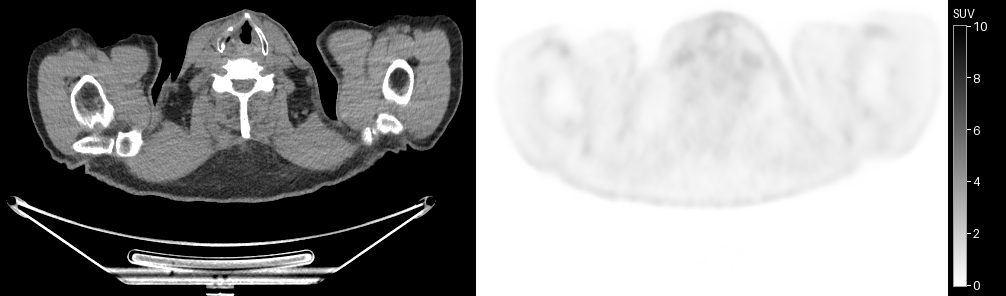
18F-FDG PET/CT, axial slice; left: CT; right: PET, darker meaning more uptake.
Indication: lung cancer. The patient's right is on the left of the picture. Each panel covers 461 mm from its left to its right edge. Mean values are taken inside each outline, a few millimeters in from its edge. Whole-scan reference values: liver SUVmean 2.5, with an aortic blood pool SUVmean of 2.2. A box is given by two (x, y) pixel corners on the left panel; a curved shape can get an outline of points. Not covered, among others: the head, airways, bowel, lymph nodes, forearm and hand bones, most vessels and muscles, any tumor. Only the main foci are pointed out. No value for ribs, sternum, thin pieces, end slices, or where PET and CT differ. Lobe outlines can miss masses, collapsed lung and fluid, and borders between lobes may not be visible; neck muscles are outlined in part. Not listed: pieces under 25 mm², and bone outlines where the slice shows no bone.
Middle of the neck.
| Structure | Location | Uptake |
|---|---|---|
| left paraspinal muscles (part) | (251, 104)-(273, 135) | mean SUV 0.9 |
| right paraspinal muscles (part) | (205, 106)-(233, 139) | mean SUV 0.9 |
| left clavicle | (364, 130)-(370, 139) | - |
| right clavicle | (115, 131)-(141, 154) | mean SUV 0.6 |
| left humerus | (383, 59)-(413, 105) | mean SUV 0.3 |
| right humerus | (71, 75)-(112, 130) | mean SUV 0.4 |
| left scapula | (378, 113)-(401, 131) | - |
| right scapula | (74, 130)-(114, 153) | mean SUV 0.7 |
| cervical vertebrae (parts of two levels) | (214, 61)-(271, 101) and (241, 101)-(249, 137) | mean SUV 1.4 |